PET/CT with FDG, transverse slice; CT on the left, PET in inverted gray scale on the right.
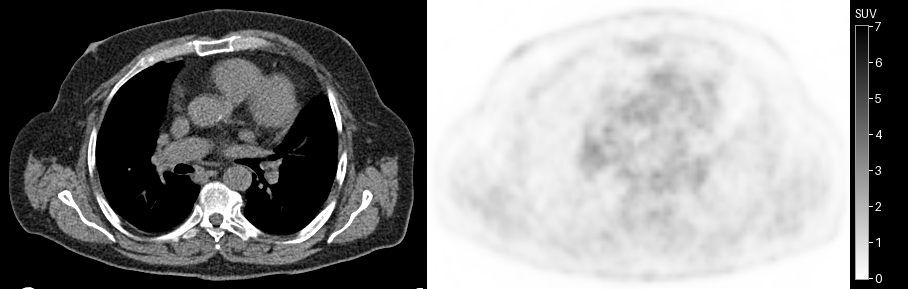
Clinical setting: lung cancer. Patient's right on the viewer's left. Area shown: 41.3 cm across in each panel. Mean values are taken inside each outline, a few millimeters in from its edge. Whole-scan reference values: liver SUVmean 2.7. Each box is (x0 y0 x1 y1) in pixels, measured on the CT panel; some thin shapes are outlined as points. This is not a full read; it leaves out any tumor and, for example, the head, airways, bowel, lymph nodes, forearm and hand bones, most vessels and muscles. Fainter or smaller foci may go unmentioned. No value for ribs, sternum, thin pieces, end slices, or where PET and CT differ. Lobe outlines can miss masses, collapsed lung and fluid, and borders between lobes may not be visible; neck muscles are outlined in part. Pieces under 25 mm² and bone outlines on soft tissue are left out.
Chest.
On this slice:
Left lower lobe: (245 174 329 235); SUVmean about 0.7, well below the liver
Right lower lobe: (165 176 198 228)
Left upper lobe: (273 96 337 190); SUVmean about 0.7, well below the liver
Right upper lobe: (96 62 181 230); SUVmean about 0.5, well below the liver
Myocardium: (244 74 295 130); SUVmean about 1.5, below the liver
Right atrium: (176 91 181 98)
Right ventricle: (208 59 263 101); SUVmean about 1.6, below the liver
Aorta: (188 94 229 125) and (222 165 252 190); SUVmean about 1.9, below the liver
Pulmonary artery: (165 137 209 161) and (270 171 278 181); SUVmean about 1.7, below the liver
Left deep back muscles: (222 236 260 256); SUVmean about 1.0
Right deep back muscles: (176 233 212 256); SUVmean about 0.8
Left scapula: outline 365,190 371,194 369,203 353,218 348,226 329,240 331,235 341,229 360,206
Right scapula: outline 65,190 70,193 83,217 104,229 111,235 112,239 99,229 85,223 72,206 60,199 59,194
Sternum: (193 37 235 55)
Vertebrae (parts of two levels): (201 183 247 239) and (207 229 223 241) and (185 229 195 236)
Right ribs: (108 62 141 99) and (88 131 95 175) and (97 199 132 236) and outline 197,206 201,211 201,216 194,225 176,239 161,238 183,225 192,216
Left ribs: (328 91 341 130) and (336 154 346 187) and outline 331,203 334,203 332,210 312,235 303,241 282,242 295,239 302,229 306,228 and (232 204 261 238)